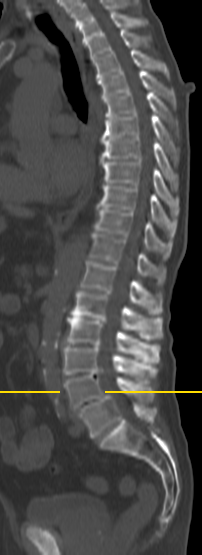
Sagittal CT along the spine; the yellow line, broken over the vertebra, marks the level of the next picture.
The line crosses the L5 vertebral body.
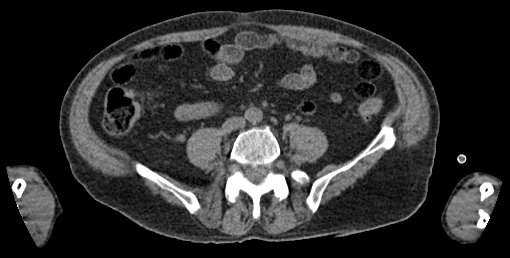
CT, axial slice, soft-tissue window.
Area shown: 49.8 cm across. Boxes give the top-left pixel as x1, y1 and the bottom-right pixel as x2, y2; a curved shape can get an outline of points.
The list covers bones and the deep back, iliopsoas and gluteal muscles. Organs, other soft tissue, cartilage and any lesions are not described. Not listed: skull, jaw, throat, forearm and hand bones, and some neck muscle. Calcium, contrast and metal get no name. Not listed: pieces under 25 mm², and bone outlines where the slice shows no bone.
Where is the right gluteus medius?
At x1=143 y1=180 x2=180 y2=206.
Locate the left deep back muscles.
At x1=264 y1=197 x2=305 y2=230.
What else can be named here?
Left psoas: x1=286 y1=123 x2=325 y2=159
Left gluteus medius: outline 377,151 382,156 371,172 333,199 324,199 324,191 334,177 347,173
Right deep back muscles: x1=203 y1=191 x2=250 y2=232
Left ilium: outline 385,125 393,128 396,139 393,146 388,149 380,147 347,172 334,176 323,188 319,204 312,212 306,200 315,180 356,159
Right ilium: outline 135,162 180,190 194,194 199,209 192,213 173,192 138,173
Right psoas: x1=188 y1=128 x2=222 y2=169
L5 vertebra: x1=231 y1=130 x2=279 y2=164 and outline 235,174 258,188 268,179 277,183 273,189 260,193 257,216 254,216 254,199 247,190 238,190 231,201 226,196 228,180 and x1=298 y1=171 x2=308 y2=181